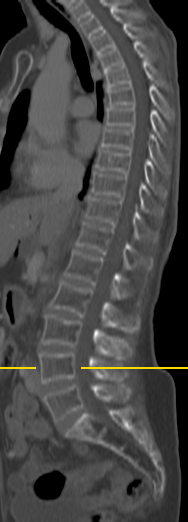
Sagittal CT along the spine; the yellow line, broken over the vertebra, marks the level of the next picture.
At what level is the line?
Level: L4.
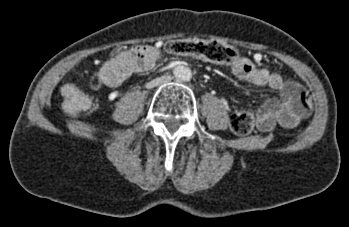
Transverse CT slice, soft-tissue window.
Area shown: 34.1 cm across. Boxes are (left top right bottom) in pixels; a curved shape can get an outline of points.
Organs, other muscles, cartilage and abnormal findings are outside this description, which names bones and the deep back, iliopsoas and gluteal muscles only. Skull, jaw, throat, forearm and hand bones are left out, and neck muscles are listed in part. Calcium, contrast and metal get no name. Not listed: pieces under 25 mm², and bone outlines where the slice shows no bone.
Labeled structures:
- L4 vertebra: outline 169,82 185,85 193,92 197,120 203,131 214,137 200,138 196,131 180,137 174,147 171,168 167,169 164,166 166,144 163,138 155,134 153,124 147,124 145,129 141,127 155,93 161,85
- Left deep back muscles: (177 142 230 191)
- Right deep back muscles: (107 136 163 186)
- Left psoas: (203 95 228 129)
- Right psoas: (114 89 145 121)